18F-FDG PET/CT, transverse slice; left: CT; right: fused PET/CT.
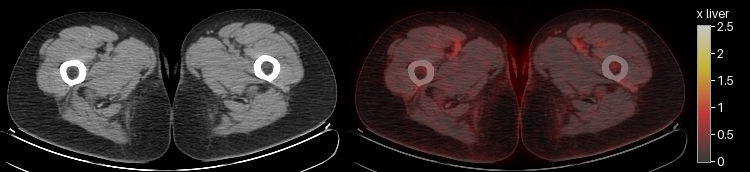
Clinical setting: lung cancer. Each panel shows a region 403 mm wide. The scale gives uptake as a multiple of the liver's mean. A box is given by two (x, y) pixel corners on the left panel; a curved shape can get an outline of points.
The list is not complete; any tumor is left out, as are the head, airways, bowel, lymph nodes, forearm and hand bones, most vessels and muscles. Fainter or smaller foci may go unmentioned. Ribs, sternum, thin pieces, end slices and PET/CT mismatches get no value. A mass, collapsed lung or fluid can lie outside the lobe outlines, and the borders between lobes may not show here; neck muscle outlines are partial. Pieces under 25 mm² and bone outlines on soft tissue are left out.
Level of the upper thighs, below the pelvic bones.
[{"structure": "left gluteus maximus", "location": "(221, 91)-(285, 132)", "uptake": "about 0.2 x liver"}, {"structure": "right gluteus maximus", "location": "(62, 98)-(123, 139)", "uptake": "about 0.2 x liver"}, {"structure": "left femur", "location": "(254, 55)-(280, 81)", "uptake": "about 0.3 x liver"}, {"structure": "right femur", "location": "(60, 60)-(85, 85)", "uptake": "about 0.3 x liver"}]